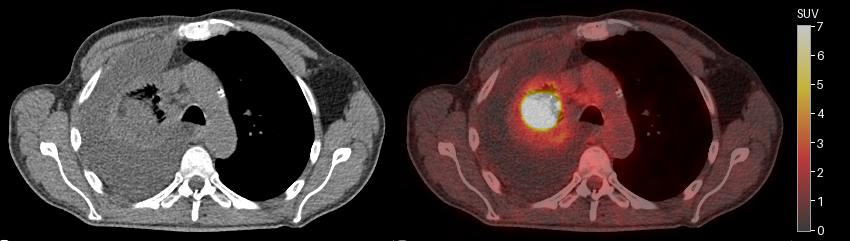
18F-FDG PET/CT, transverse slice; left: CT; right: fused PET/CT.
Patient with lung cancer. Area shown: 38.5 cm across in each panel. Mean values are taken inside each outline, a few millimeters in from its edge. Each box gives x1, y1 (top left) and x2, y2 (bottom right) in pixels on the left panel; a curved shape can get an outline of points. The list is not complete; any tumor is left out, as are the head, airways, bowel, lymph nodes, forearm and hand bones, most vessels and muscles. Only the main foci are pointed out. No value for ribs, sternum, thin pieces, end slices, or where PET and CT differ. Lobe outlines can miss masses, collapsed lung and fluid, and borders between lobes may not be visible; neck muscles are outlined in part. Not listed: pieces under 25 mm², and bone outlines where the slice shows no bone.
Chest.
[{"structure": "left lower lobe", "location": "x1=217 y1=157 x2=296 y2=200", "uptake": "SUVmean about 0.5"}, {"structure": "left upper lobe", "location": "x1=187 y1=33 x2=313 y2=176", "uptake": "SUVmean about 0.3"}, {"structure": "aorta", "location": "x1=184 y1=62 x2=237 y2=158", "uptake": "SUVmean about 1.4"}, {"structure": "left deep back muscles", "location": "x1=201 y1=199 x2=233 y2=220", "uptake": "SUVmean about 1.0"}, {"structure": "right deep back muscles", "location": "x1=161 y1=199 x2=191 y2=218", "uptake": "SUVmean about 0.8"}, {"structure": "left scapula", "location": "outline 340,148 348,148 349,156 334,166 325,184 304,202 300,218 296,221 302,201 326,179 333,155"}, {"structure": "right scapula", "location": "outline 43,142 55,146 65,177 88,199 98,218 89,216 90,208 87,202 64,180 56,160 41,151 40,146"}, {"structure": "sternum", "location": "x1=179 y1=21 x2=214 y2=39"}, {"structure": "vertebrae (parts of two levels)", "location": "x1=181 y1=147 x2=213 y2=173 and x1=178 y1=181 x2=191 y2=193 and x1=194 y1=181 x2=229 y2=206 and x1=161 y1=194 x2=177 y2=206 and x1=192 y1=201 x2=199 y2=220"}, {"structure": "right ribs", "location": "x1=80 y1=71 x2=99 y2=103 and x1=72 y1=128 x2=80 y2=150 and x1=86 y1=171 x2=102 y2=193 and outline 177,173 181,181 160,201 158,207 133,208 131,206 160,193 172,183"}, {"structure": "left ribs", "location": "x1=298 y1=79 x2=314 y2=113 and x1=311 y1=142 x2=319 y2=163 and outline 214,172 224,186 258,205 259,208 236,207 211,181 and x1=286 y1=181 x2=302 y2=198"}]
Increased uptake in the chest, right of the midline covers x1=119 y1=80 x2=171 y2=143 (peak over SUV 7, where the scale ends). There is a focus of increased uptake in the chest, near the midline, next to the aorta (peak SUV 2.8 in this picture), at x1=179 y1=94 x2=191 y2=102.